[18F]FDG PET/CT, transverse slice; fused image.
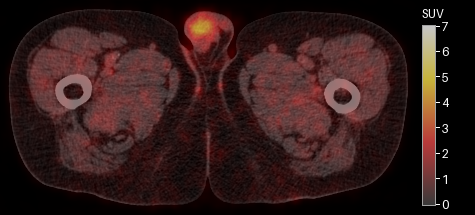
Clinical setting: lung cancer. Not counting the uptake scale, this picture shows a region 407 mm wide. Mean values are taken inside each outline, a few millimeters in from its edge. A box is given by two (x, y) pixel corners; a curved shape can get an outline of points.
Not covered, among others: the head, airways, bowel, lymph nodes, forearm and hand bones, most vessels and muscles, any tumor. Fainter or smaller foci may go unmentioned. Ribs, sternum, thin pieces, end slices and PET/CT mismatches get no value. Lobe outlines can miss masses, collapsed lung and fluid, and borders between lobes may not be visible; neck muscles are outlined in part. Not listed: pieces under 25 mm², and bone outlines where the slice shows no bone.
Upper thighs.
The left gluteus maximus is at (301, 128)-(353, 173), SUVmean 0.7. Right gluteus maximus, (60, 126)-(115, 171), SUVmean 0.7. The left femur is at (324, 78)-(359, 113), SUVmean 0.7. Right femur, (55, 74)-(91, 108), SUVmean 0.6.
Focal uptake in the region below the hip bones, near the midline, at (193, 22)-(207, 32): peak SUV 4.6 in this picture.